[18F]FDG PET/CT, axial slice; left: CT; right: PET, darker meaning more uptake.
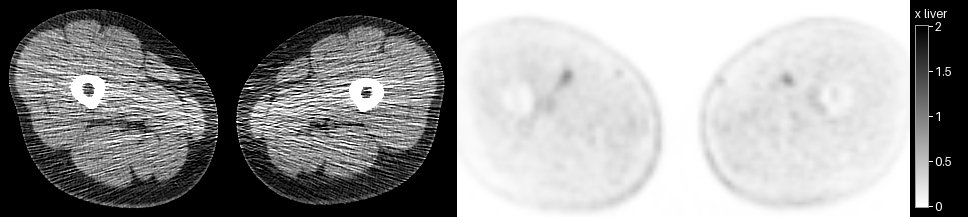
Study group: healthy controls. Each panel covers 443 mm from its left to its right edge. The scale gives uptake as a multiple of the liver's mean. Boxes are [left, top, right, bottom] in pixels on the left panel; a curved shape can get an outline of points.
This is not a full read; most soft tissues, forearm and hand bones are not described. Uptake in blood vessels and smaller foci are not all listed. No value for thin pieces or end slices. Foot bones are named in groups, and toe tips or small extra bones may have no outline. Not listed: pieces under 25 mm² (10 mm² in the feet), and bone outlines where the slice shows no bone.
Thigh level.
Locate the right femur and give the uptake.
At [70, 74, 105, 108]; mean uptake 0.3 times the liver's.
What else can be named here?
Left femur: [348, 77, 384, 111]; mean uptake 0.2 times the liver's